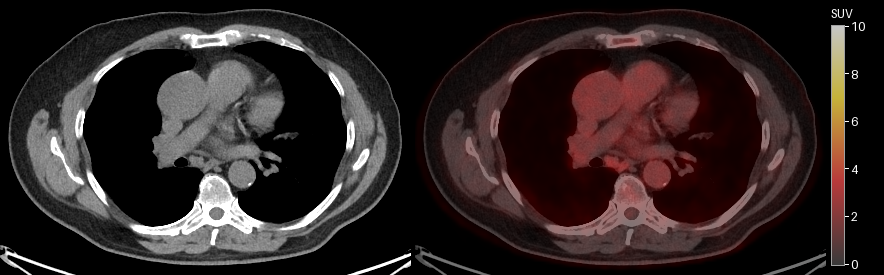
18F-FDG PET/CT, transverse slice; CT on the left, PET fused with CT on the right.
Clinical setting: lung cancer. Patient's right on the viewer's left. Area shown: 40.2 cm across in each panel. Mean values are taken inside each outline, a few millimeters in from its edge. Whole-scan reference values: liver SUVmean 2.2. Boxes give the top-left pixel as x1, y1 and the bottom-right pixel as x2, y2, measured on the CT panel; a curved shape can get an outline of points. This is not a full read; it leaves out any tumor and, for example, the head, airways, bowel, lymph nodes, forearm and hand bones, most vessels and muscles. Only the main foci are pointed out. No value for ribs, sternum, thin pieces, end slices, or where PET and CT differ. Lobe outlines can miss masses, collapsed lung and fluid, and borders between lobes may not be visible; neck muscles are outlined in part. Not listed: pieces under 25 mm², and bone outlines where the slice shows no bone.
Thoracic level.
[{"structure": "left lower lobe", "location": "x1=238 y1=155 x2=337 y2=221", "uptake": "SUVmean 0.8, well below the liver"}, {"structure": "right lower lobe", "location": "x1=127 y1=169 x2=202 y2=226", "uptake": "SUVmean 0.9, below the liver"}, {"structure": "left upper lobe", "location": "x1=236 y1=42 x2=345 y2=166", "uptake": "SUVmean 0.6, well below the liver"}, {"structure": "right upper lobe", "location": "x1=84 y1=50 x2=192 y2=212", "uptake": "SUVmean 0.5, well below the liver"}, {"structure": "myocardium", "location": "x1=249 y1=90 x2=283 y2=123", "uptake": "SUVmean 1.3, below the liver"}, {"structure": "left atrium", "location": "x1=213 y1=129 x2=226 y2=145"}, {"structure": "aorta", "location": "x1=161 y1=72 x2=206 y2=117 and x1=229 y1=161 x2=255 y2=188", "uptake": "SUVmean 2.0, similar to the liver"}, {"structure": "pulmonary artery", "location": "outline 225,62 244,66 252,76 251,81 234,99 213,110 203,135 193,147 177,158 163,162 160,158 163,145 210,108 208,78", "uptake": "SUVmean 1.8, below the liver"}, {"structure": "left deep back muscles", "location": "x1=218 y1=227 x2=260 y2=248", "uptake": "SUVmean 0.6"}, {"structure": "right deep back muscles", "location": "x1=177 y1=227 x2=209 y2=247", "uptake": "SUVmean 0.6"}, {"structure": "left scapula", "location": "x1=353 y1=150 x2=368 y2=169"}, {"structure": "right scapula", "location": "x1=50 y1=138 x2=82 y2=183"}, {"structure": "sternum", "location": "x1=192 y1=32 x2=227 y2=47"}, {"structure": "vertebrae (parts of two levels)", "location": "outline 208,176 217,176 226,182 233,198 229,212 250,227 249,232 227,222 219,225 204,223 188,233 182,232 203,213 199,201 200,184 and x1=211 y1=229 x2=217 y2=243", "uptake": "SUVmean 1.5"}, {"structure": "right ribs", "location": "x1=93 y1=61 x2=117 y2=83 and x1=76 y1=112 x2=83 y2=138 and x1=89 y1=175 x2=107 y2=204 and outline 196,201 200,212 176,234 143,233 134,228 157,227 176,222 193,208"}, {"structure": "left ribs", "location": "x1=281 y1=40 x2=303 y2=51 and x1=330 y1=74 x2=343 y2=96 and x1=346 y1=123 x2=353 y2=151 and outline 337,187 338,191 330,203 307,224 293,229 279,229 298,223 and x1=232 y1=200 x2=263 y2=228"}]